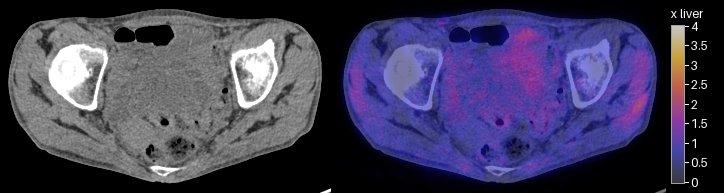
PET/CT with FDG, axial slice; left: CT; right: fused PET/CT.
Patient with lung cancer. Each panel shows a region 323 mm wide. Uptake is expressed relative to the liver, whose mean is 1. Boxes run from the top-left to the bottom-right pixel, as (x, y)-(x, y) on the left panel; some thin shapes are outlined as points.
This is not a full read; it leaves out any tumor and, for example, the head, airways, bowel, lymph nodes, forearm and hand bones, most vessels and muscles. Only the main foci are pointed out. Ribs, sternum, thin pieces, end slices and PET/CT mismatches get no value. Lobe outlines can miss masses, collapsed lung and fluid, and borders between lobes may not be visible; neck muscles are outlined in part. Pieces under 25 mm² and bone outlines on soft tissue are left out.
Pelvic level.
Left external iliac or femoral artery at (232, 30)-(240, 39). Right external iliac or femoral artery: (94, 29)-(102, 36). The left external iliac or femoral vein is at (220, 35)-(232, 48). The right external iliac or femoral vein is at (102, 35)-(111, 45). Left gluteus maximus outline (303, 108) (307, 108) (307, 116) (302, 128) (294, 135) (228, 161) (209, 159) (209, 154) (217, 148) (237, 142): mean uptake 0.8 times the liver's. Right gluteus maximus outline (21, 105) (61, 128) (114, 146) (130, 157) (139, 170) (127, 172) (113, 162) (78, 155) (41, 141) (30, 132): mean uptake 0.8 times the liver's. Left gluteus medius outline (304, 53) (313, 54) (316, 60) (307, 107) (290, 115) (263, 118) (261, 114) (294, 87): mean uptake 1.2 times the liver's. The right gluteus medius is at (14, 51)-(49, 115), mean uptake 1.1 times the liver's. Left gluteus minimus outline (292, 48) (299, 53) (290, 82) (270, 104) (263, 105): mean uptake 0.9 times the liver's. The right gluteus minimus is at outline (37, 49) (46, 79) (65, 99) (66, 104) (52, 101) (35, 81) (32, 63), mean uptake 0.8 times the liver's. Left iliopsoas, (238, 23)-(285, 47), mean uptake 0.6 times the liver's. The right iliopsoas is at (57, 22)-(99, 45), mean uptake 0.8 times the liver's. Left ilium and acetabulum, (231, 40)-(277, 107), mean uptake 0.7 times the liver's. Right ilium and acetabulum (50, 45)-(106, 110): mean uptake 0.6 times the liver's. Coccyx or lowest sacrum at (151, 165)-(177, 175).